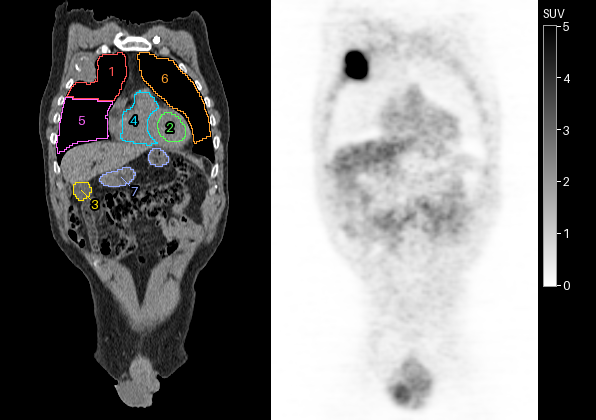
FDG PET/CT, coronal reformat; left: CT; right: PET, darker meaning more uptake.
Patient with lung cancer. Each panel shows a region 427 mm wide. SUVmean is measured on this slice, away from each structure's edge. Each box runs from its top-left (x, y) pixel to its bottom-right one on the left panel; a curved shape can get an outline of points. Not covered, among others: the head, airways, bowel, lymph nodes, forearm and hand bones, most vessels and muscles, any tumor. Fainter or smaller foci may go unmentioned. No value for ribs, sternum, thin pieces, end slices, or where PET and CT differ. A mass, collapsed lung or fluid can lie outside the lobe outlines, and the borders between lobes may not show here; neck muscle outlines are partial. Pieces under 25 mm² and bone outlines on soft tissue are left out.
The plane lies in the front part of the trunk.
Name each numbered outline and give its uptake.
1: upper lobe of the right lung, mean SUV 0.5
2: left ventricle, mean SUV 1.4
3: gallbladder, mean SUV 1.6
4: right ventricle, mean SUV 1.6
5: middle lobe of the right lung, mean SUV 0.3
6: upper lobe of the left lung, mean SUV 0.3
7: stomach with its contents, mean SUV 1.1
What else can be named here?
Liver: (60, 142) to (147, 185); mean SUV 2.2
Lower lobe of the left lung: (193, 137) to (213, 158)
Lower lobe of the right lung: (57, 152) to (62, 160)
Heart muscle: outline (159, 107) (171, 107) (184, 114) (187, 118) (191, 136) (184, 145) (166, 147) (151, 136) (148, 130) (148, 120) (151, 114); mean SUV 1.3
Right atrium: (108, 101) to (121, 136); mean SUV 1.3
Pulmonary artery: (141, 88) to (148, 91)
Sternum: (117, 34) to (150, 50)
Right ribs: (96, 45) to (105, 51) and (75, 62) to (85, 72) and (66, 79) to (72, 87) and (57, 97) to (63, 104) and (54, 114) to (58, 121) and (50, 133) to (56, 141) and (54, 161) to (58, 171)
Left ribs: (179, 64) to (185, 72) and (195, 81) to (201, 89) and (204, 97) to (209, 106) and (210, 116) to (215, 125) and (214, 137) to (218, 147) and (212, 163) to (217, 175)
Focal uptake in the chest, right of the midline, next to the upper lobe of the right lung, at (72, 51) to (96, 80): peak above the display maximum of SUV 5.